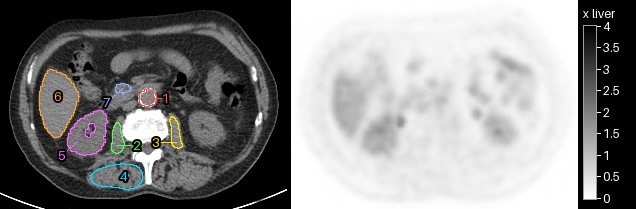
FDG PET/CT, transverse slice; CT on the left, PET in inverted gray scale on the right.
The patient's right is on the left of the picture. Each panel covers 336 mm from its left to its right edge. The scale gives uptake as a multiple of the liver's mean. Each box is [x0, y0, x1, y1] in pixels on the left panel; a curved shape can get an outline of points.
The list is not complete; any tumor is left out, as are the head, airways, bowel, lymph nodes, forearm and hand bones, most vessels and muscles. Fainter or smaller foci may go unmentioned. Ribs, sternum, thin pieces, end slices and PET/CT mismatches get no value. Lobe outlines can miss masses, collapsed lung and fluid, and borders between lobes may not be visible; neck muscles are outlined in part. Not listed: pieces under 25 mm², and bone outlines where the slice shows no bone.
Abdomen.
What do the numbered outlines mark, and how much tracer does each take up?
1: aorta, mean uptake 0.9 times the liver's
2: right psoas, mean uptake 0.4 times the liver's
3: left psoas
4: right deep back muscles, mean uptake 0.3 times the liver's
5: right kidney, mean uptake 1.2 times the liver's
6: liver, here 1.1 times the whole liver's mean
7: pancreas
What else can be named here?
Left kidney: [189, 111, 225, 145]; mean uptake 1.1 times the liver's
Inferior vena cava: [122, 100, 135, 110]
Left deep back muscles: [154, 159, 208, 189]; mean uptake 0.3 times the liver's
Vertebra: [129, 112, 166, 142] and [135, 151, 159, 183]
Left rib: [256, 114, 261, 125]